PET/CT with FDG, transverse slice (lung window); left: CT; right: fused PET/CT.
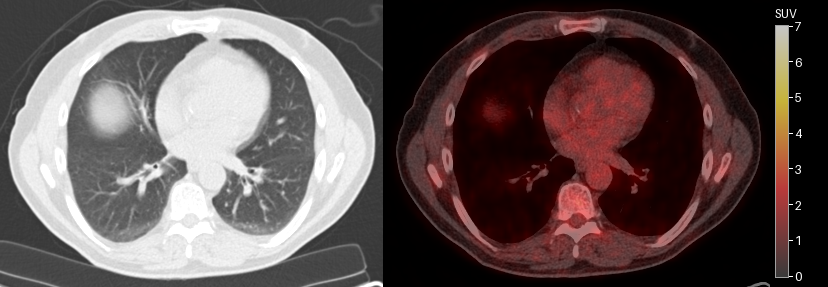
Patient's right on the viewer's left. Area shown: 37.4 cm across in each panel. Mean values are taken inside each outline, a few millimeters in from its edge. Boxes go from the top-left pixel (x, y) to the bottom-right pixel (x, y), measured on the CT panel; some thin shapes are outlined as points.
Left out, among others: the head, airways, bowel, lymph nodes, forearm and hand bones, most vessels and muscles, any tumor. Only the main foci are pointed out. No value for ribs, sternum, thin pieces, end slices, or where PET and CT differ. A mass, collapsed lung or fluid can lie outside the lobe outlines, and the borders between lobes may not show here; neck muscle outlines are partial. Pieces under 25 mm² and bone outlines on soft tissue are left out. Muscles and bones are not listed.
Thoracic level.
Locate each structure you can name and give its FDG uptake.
[{"structure": "left lower lobe", "location": "(213, 151) to (313, 235)", "uptake": "SUVmean 0.6"}, {"structure": "right lower lobe", "location": "(66, 136) to (187, 243)", "uptake": "SUVmean 0.6"}, {"structure": "right middle lobe", "location": "(66, 33) to (205, 152)", "uptake": "SUVmean 0.5"}, {"structure": "left upper lobe", "location": "(222, 39) to (315, 161)", "uptake": "SUVmean 0.4"}, {"structure": "myocardium", "location": "(217, 74) to (269, 129)", "uptake": "SUVmean 1.3"}, {"structure": "left atrium", "location": "(173, 116) to (236, 159)", "uptake": "SUVmean 1.7"}, {"structure": "right atrium", "location": "(153, 80) to (182, 130)", "uptake": "SUVmean 1.4"}, {"structure": "left ventricle", "location": "(216, 91) to (255, 122)"}, {"structure": "right ventricle", "location": "(194, 57) to (247, 92)", "uptake": "SUVmean 1.4"}, {"structure": "aorta", "location": "(199, 162) to (225, 190) and (186, 94) to (208, 118)", "uptake": "SUVmean 1.8"}]